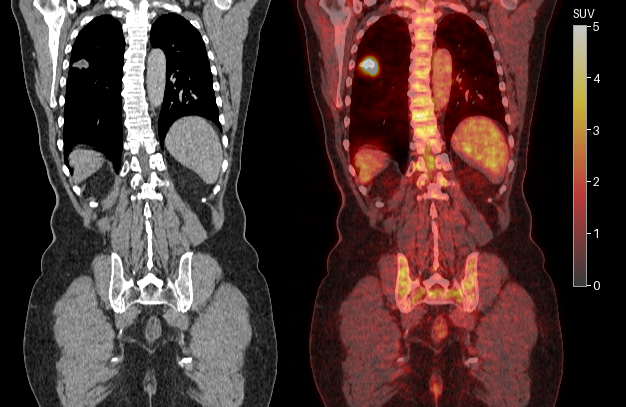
PET/CT with FDG, coronal slice; left: CT; right: fused PET/CT.
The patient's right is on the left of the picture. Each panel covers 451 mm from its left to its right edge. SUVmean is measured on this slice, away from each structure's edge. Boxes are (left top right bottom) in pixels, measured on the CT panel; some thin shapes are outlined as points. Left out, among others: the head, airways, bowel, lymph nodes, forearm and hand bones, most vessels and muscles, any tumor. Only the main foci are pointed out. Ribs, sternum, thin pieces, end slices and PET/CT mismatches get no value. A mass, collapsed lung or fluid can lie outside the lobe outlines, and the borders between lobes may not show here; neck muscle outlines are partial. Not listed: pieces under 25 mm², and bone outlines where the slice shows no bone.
The plane lies in the back part of the trunk.
Liver, (68 150 102 183), SUVmean 2.2. Left lower lobe (159 60 221 145): SUVmean 0.8. Right lower lobe (63 64 122 172): SUVmean 0.6. Left upper lobe, (150 13 207 61), SUVmean 0.6. Right upper lobe (68 15 124 76): SUVmean 0.6. The spleen is at (165 116 222 185), SUVmean 2.4. Aorta (146 49 165 106): SUVmean 2.2. The left deep back muscles are at (153 191 188 267), SUVmean 1.1. Right deep back muscles, (110 191 145 275), SUVmean 1.1. Left gluteus maximus (189 283 249 406): SUVmean 0.8. Right gluteus maximus, (55 276 113 406), SUVmean 0.8. Left gluteus medius (192 253 221 301): SUVmean 1.1. Right gluteus medius, (93 253 109 290), SUVmean 1.1. The left ilium is at (175 251 191 310), SUVmean 2.4. The left ischium is at (179 358 190 367). The right ilium is at (109 253 125 310), SUVmean 2.7. The right ischium is at (112 358 116 361). Sacrum (121 274 178 310): SUVmean 2.2. Right clavicle: (78 0 88 5). Left humerus (214 0 230 10): SUVmean 0.8. Right humerus (34 0 58 18): SUVmean 0.6. Right scapula outline 67,0 72,0 75,8 73,12 65,11 58,32 53,83 55,104 51,106 53,71 49,50 49,30 45,19 53,17 59,6 65,9: SUVmean 1.1. Vertebrae (parts of 17 levels), (112 0 147 12) and (126 13 147 25) and (128 28 146 40) and (126 41 145 53) and (125 53 144 67) and (123 66 143 80) and (122 79 143 93) and (122 94 146 108) and (124 107 149 123) and (125 122 153 140) and (128 139 155 153) and (150 156 156 168) and (130 158 139 170) and (138 173 167 198) and (130 174 138 188) and (156 193 161 200) and (131 195 135 200) and (143 203 150 217) and (146 221 151 237) and (147 238 152 256) and (147 257 152 269), SUVmean 2.8. The right ribs are at (104 0 111 7) and (114 11 122 16) and (81 17 91 25) and (123 24 125 31) and (70 30 77 38) and (65 45 70 53) and (63 60 67 68) and (60 77 64 87) and (59 96 64 106) and (58 118 62 127) and (57 141 62 149) and (124 143 127 149) and (121 161 128 175) and (63 165 67 175) and (73 186 78 194) and (90 203 96 205). Left ribs: (157 4 179 12) and (150 13 152 16) and (190 21 199 27) and (203 36 207 42) and (208 51 212 59) and (211 66 216 74) and (213 83 218 91) and (215 98 221 106) and (219 114 223 125) and (223 137 226 147) and (157 159 164 170) and (222 161 226 172) and (214 186 219 194).
Focal uptake in the right lung field, in or next to the right upper lobe, at (75 58 91 74): peak above SUV 5, the top of the scale.